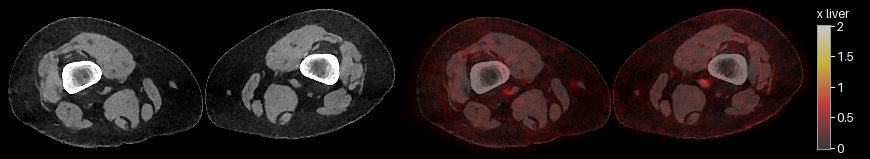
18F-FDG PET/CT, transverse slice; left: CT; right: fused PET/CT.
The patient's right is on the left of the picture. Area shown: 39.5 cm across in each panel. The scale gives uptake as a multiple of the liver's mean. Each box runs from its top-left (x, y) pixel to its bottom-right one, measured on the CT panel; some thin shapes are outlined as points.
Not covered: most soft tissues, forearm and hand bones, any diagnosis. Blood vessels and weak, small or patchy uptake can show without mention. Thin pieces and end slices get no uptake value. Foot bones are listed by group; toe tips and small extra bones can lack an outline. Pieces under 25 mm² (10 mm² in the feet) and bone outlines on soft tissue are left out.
The slice passes through the thighs.
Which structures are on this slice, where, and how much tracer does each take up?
[{"structure": "left femur", "location": "(300, 52) to (339, 83)", "uptake": "mean uptake 0.1 times the liver's"}, {"structure": "right femur", "location": "(62, 60) to (101, 92)", "uptake": "mean uptake 0.1 times the liver's"}]